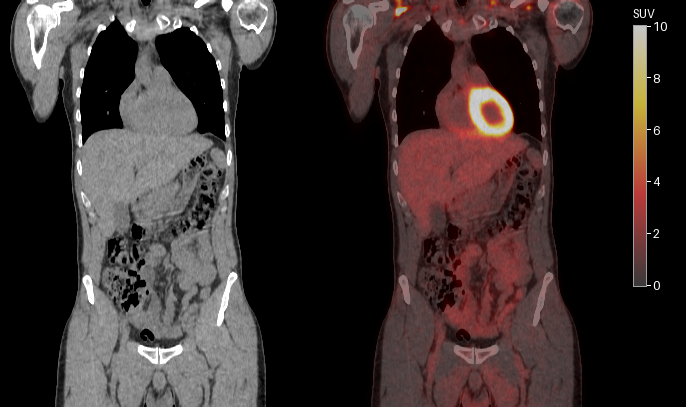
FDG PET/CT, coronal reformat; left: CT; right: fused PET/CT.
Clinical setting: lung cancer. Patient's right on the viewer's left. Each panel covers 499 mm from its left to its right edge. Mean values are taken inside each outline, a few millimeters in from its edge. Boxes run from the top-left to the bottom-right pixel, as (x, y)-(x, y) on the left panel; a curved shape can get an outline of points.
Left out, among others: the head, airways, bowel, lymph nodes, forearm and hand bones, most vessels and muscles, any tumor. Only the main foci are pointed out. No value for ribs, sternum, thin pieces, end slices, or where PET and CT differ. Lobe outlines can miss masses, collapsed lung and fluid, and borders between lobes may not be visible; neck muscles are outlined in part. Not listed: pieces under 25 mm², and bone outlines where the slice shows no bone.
The plane lies in the front part of the trunk.
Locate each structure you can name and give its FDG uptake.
[{"structure": "gallbladder", "location": "(115, 202)-(129, 232)", "uptake": "mean SUV 0.7"}, {"structure": "liver", "location": "(82, 128)-(208, 238)", "uptake": "mean SUV 2.0"}, {"structure": "lower lobe of the left lung", "location": "(209, 126)-(224, 138)"}, {"structure": "middle lobe of the right lung", "location": "(80, 86)-(126, 139)", "uptake": "mean SUV 0.3"}, {"structure": "upper lobe of the left lung", "location": "(155, 26)-(223, 132)", "uptake": "mean SUV 0.3"}, {"structure": "upper lobe of the right lung", "location": "(80, 19)-(135, 92)", "uptake": "mean SUV 0.3"}, {"structure": "pancreas", "location": "(141, 181)-(179, 215)", "uptake": "mean SUV 1.3"}, {"structure": "spleen", "location": "(211, 149)-(225, 167)", "uptake": "mean SUV 1.1"}, {"structure": "stomach with its contents", "location": "(168, 153)-(206, 215)", "uptake": "mean SUV 1.3"}, {"structure": "heart muscle", "location": "outline (167, 89) (181, 91) (195, 107) (197, 124) (192, 131) (172, 131) (159, 117) (157, 111) (158, 96)", "uptake": "above the display maximum of SUV 10"}, {"structure": "right atrium", "location": "(119, 81)-(140, 122)", "uptake": "mean SUV 1.5"}, {"structure": "left ventricle", "location": "(166, 95)-(193, 129)", "uptake": "mean SUV 4.5"}, {"structure": "right ventricle", "location": "(133, 77)-(172, 134)", "uptake": "mean SUV 3.0"}, {"structure": "aorta", "location": "(135, 49)-(149, 83)", "uptake": "mean SUV 1.2"}, {"structure": "left external iliac or femoral artery", "location": "(189, 318)-(194, 325)"}, {"structure": "right external iliac or femoral artery", "location": "(120, 318)-(126, 329)"}, {"structure": "left external iliac or femoral vein", "location": "(186, 325)-(193, 339)"}, {"structure": "right external iliac or femoral vein", "location": "(121, 326)-(128, 343)"}, {"structure": "portal or splenic vein", "location": "(136, 163)-(140, 167)"}, {"structure": "pulmonary artery", "location": "(152, 67)-(169, 80)", "uptake": "mean SUV 1.3"}, {"structure": "left gluteus medius", "location": "(232, 305)-(250, 331)", "uptake": "mean SUV 0.6"}, {"structure": "left gluteus minimus", "location": "(227, 289)-(238, 325)", "uptake": "mean SUV 0.6"}, {"structure": "left iliopsoas muscle", "location": "(195, 282)-(224, 366)", "uptake": "mean SUV 0.6"}, {"structure": "right iliopsoas muscle", "location": "(93, 293)-(119, 362)", "uptake": "mean SUV 0.6"}, {"structure": "left iliac bone", "location": "outline (231, 272) (234, 272) (236, 276) (229, 288) (226, 308) (218, 325) (218, 314) (227, 279)", "uptake": "mean SUV 0.9"}, {"structure": "left pubis", "location": "(158, 346)-(181, 364)", "uptake": "mean SUV 1.1"}, {"structure": "right pubis", "location": "(138, 346)-(157, 364)", "uptake": "mean SUV 1.2"}, {"structure": "right iliac bone", "location": "(83, 275)-(93, 302)", "uptake": "mean SUV 0.9"}, {"structure": "left clavicle", "location": "(157, 16)-(168, 29) and (195, 0)-(209, 6)", "uptake": "mean SUV 1.2"}, {"structure": "right clavicle", "location": "(127, 21)-(134, 31)"}, {"structure": "left humerus", "location": "(236, 0)-(267, 32)", "uptake": "mean SUV 0.3"}, {"structure": "right humerus", "location": "(27, 4)-(56, 67)", "uptake": "mean SUV 0.4"}, {"structure": "left scapula", "location": "(222, 0)-(231, 11)", "uptake": "mean SUV 0.7"}, {"structure": "right scapula", "location": "(51, 0)-(72, 24) and (27, 0)-(41, 6)", "uptake": "mean SUV 0.7"}, {"structure": "right ribs", "location": "(107, 16)-(114, 20) and (97, 26)-(104, 32) and (87, 47)-(90, 55) and (80, 68)-(82, 78) and (77, 89)-(79, 95) and (76, 111)-(79, 120) and (79, 135)-(81, 146) and (77, 161)-(80, 174) and (81, 193)-(87, 204)"}, {"structure": "left ribs", "location": "(174, 21)-(180, 29) and (190, 26)-(196, 34) and (207, 46)-(210, 52) and (216, 61)-(220, 69) and (221, 79)-(224, 88) and (224, 102)-(225, 111) and (225, 126)-(228, 136) and (227, 151)-(230, 164) and (225, 186)-(227, 192)"}]
Focal uptake in the chest, right of the midline, at (78, 0)-(94, 17): peak above the display maximum of SUV 10. There is a focus of increased uptake in the chest, left of the midline (SUV up to 7.0 here), at (208, 4)-(214, 10). There is a focus of increased uptake in the chest, left of the midline (SUV up to 6.7 here), at (173, 0)-(180, 4). Focal uptake in the chest, left of the midline, at (171, 7)-(174, 8): SUV up to 2.8 here.